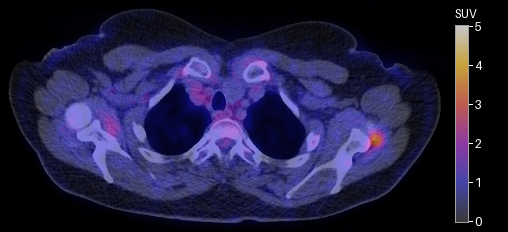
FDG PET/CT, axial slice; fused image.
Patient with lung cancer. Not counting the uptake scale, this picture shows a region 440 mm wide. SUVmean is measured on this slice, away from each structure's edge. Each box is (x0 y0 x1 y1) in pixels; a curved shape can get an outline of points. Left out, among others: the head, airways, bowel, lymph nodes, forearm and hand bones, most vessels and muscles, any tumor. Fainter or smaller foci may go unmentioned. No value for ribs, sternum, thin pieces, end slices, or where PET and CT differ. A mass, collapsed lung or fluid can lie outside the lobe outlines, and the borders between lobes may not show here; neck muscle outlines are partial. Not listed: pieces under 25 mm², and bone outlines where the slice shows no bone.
The slice passes through the thoracic inlet.
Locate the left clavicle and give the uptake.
At (242 61 269 81); SUVmean 1.0.
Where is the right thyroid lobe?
At (220 82 228 102).
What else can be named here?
Right scapula: outline 94,119 118,139 119,147 128,155 115,151 106,154 105,164 111,181 104,177 93,159 95,145 79,139 76,134; SUVmean 1.0
Left deep back muscles: (228 160 258 185); SUVmean 0.7
Left upper lobe: (245 94 302 157); SUVmean 0.4
Left thyroid lobe: (229 82 244 103)
Right ribs: (149 81 172 108) and (134 124 145 140) and (180 134 208 157) and (139 149 165 162)
Right deep back muscles: (188 160 218 182); SUVmean 0.6
Vertebrae (parts of two levels): (208 118 242 139) and (191 140 218 162) and (231 141 258 165); SUVmean 1.2
Right upper lobe: (146 86 210 153); SUVmean 0.5
Left scapula: outline 354,128 363,130 369,136 370,144 366,150 352,155 351,166 340,188 330,193 337,175 332,168 326,167 317,170 294,190 315,167 335,155; SUVmean 0.9
Right humerus: (65 102 93 131); SUVmean 1.0
Left humerus: (361 122 376 135)
Right clavicle: (181 58 211 77); SUVmean 1.1
Left ribs: (280 94 298 116) and (306 134 318 150) and (244 136 272 162) and (285 155 307 166)